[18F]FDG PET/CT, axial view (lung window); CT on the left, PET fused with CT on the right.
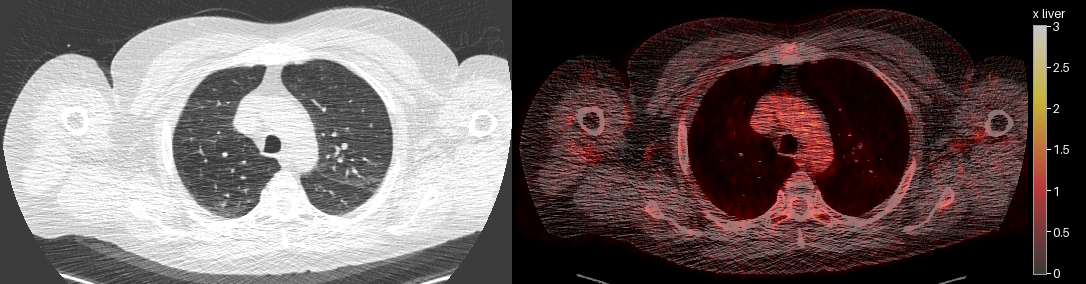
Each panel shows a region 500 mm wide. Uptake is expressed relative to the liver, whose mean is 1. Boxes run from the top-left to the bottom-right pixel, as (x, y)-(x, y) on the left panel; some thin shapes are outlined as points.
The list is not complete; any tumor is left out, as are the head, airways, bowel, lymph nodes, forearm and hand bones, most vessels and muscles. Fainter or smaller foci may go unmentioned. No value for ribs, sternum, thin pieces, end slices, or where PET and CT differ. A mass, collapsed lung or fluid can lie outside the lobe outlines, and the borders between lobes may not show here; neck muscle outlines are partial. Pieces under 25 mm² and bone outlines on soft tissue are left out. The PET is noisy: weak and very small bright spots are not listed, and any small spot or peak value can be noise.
Chest.
Anatomy and uptake:
- Left lower lobe: (298, 171)-(370, 215); mean uptake 0.2 times the liver's
- Left upper lobe: (281, 62)-(390, 192); mean uptake 0.2 times the liver's
- Right upper lobe: (173, 68)-(278, 218); mean uptake 0.2 times the liver's
- Aorta: (265, 101)-(312, 163); mean uptake 1.0 times the liver's
- Left deep back muscles: (288, 223)-(318, 244); mean uptake 0.3 times the liver's
- Right deep back muscles: (245, 221)-(279, 245); mean uptake 0.4 times the liver's
- Left humerus: (469, 110)-(496, 136); mean uptake 0.2 times the liver's
- Right humerus: (60, 107)-(88, 135); mean uptake 0.2 times the liver's
- Left scapula: outline (430, 186) (434, 187) (437, 192) (435, 202) (419, 210) (410, 222) (395, 230) (389, 230) (389, 227) (402, 225) (411, 219); mean uptake 0.6 times the liver's
- Right scapula: outline (134, 200) (138, 200) (145, 211) (161, 225) (183, 231) (185, 234) (179, 236) (168, 233) (154, 220) (136, 216) (129, 209); mean uptake 0.5 times the liver's
- Sternum: (259, 43)-(287, 63)
- Vertebrae (parts of two levels): (271, 174)-(296, 187) and outline (274, 194) (294, 195) (297, 206) (315, 219) (316, 226) (294, 217) (288, 220) (273, 217) (253, 226) (253, 219) (270, 209) and (282, 237)-(287, 245)
- Right ribs: (161, 118)-(170, 168) and outline (263, 192) (267, 193) (268, 204) (249, 223) (242, 219) (238, 226) (216, 230) (207, 228) (191, 216) (192, 213) (215, 222) (237, 223) (259, 204)
- Left ribs: (352, 63)-(393, 105) and outline (396, 161) (398, 170) (390, 191) (373, 211) (359, 220) (344, 225) (319, 222) (303, 209) (298, 200) (302, 192) (306, 201) (324, 215) (352, 221) (375, 205) (373, 202)